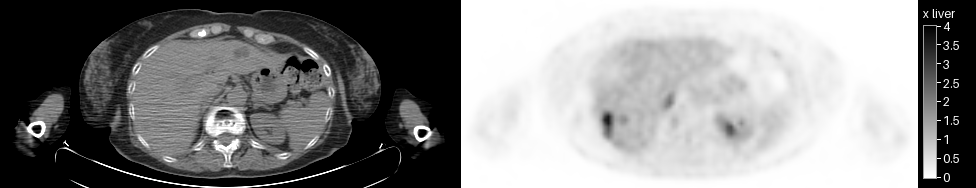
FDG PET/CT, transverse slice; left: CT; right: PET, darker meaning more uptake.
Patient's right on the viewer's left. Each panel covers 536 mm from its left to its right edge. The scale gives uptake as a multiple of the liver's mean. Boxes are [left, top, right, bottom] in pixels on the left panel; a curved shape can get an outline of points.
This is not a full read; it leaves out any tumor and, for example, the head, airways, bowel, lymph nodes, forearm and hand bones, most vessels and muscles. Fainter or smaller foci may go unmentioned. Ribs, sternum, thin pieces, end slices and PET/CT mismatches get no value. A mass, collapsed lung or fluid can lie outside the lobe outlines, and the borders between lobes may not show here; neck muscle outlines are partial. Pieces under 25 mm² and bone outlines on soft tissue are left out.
Abdominal level.
| Structure | Location | Uptake |
|---|---|---|
| left adrenal gland | [253, 98, 262, 108] | - |
| right adrenal gland | [200, 103, 207, 113] | - |
| left kidney | [250, 112, 284, 143] | mean uptake 1.5 times the liver's |
| liver | [134, 39, 283, 155] | mean uptake on this slice 1.0 times the whole liver's mean |
| spleen | [280, 92, 327, 149] | mean uptake 0.7 times the liver's |
| stomach | [251, 62, 286, 102] | mean uptake 0.8 times the liver's |
| aorta | [227, 87, 247, 105] | mean uptake 0.9 times the liver's |
| inferior vena cava | [203, 83, 221, 102] | - |
| left deep back muscles | [233, 149, 277, 169] | mean uptake 0.5 times the liver's |
| right deep back muscles | [181, 151, 222, 169] | mean uptake 0.5 times the liver's |
| left humerus | [413, 125, 430, 140] | - |
| right humerus | [27, 120, 45, 136] | mean uptake 0.2 times the liver's |
| vertebra | [206, 107, 244, 135] and [215, 144, 236, 166] | - |
| right ribs | [143, 47, 156, 57] and [132, 64, 140, 74] and [129, 83, 134, 93] and [129, 105, 133, 118] and [138, 136, 147, 146] and [194, 139, 206, 150] and [164, 157, 175, 161] | - |
| left ribs | [305, 48, 317, 58] and [324, 65, 330, 76] and [328, 88, 333, 97] and [326, 109, 331, 120] and [306, 137, 317, 148] and [249, 140, 262, 147] and [277, 153, 288, 158] | - |
Increased uptake in or close to the left kidney lies at [264, 123, 273, 135]; peak uptake 2.7 times the liver's mean.
There is increased uptake at [141, 112, 151, 136] (peak uptake 3.7 times the liver's mean).